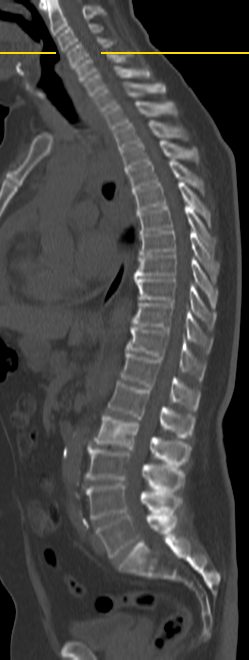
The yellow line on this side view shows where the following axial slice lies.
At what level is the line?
The line crosses the C4 vertebral body.
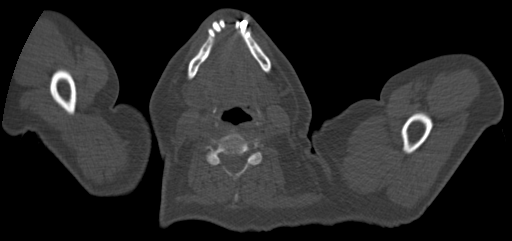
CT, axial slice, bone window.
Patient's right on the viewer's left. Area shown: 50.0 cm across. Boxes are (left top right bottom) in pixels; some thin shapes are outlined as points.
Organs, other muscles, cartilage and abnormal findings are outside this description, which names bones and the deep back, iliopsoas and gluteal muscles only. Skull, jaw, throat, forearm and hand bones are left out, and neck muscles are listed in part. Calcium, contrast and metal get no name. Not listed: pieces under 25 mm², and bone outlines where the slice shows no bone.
The C4 vertebra is at (206 134 263 164). The part of C5 is at (226 151 261 178). Left humerus: (401 111 432 154). The right humerus is at (50 68 76 115). Left deep back muscles (part): (244 177 259 196).